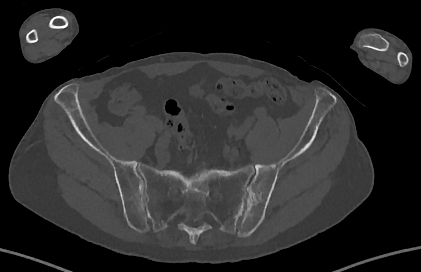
Axial CT, bone window.
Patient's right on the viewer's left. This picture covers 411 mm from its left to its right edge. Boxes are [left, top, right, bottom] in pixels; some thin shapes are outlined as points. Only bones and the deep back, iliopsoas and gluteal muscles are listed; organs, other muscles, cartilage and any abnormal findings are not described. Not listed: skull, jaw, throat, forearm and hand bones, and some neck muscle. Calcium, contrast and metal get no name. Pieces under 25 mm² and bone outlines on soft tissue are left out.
Pelvic level.
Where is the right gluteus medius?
Outline 50,122 60,129 74,148 109,174 115,185 115,195 105,195 51,158 45,139 45,128.
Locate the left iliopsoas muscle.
At [247, 103, 311, 161].
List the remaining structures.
Left gluteus maximus: outline 322,183 329,185 327,192 309,212 272,238 251,241 271,216
Right gluteus minimus: outline 58,111 103,162 82,152 67,138 59,124
Right iliac bone: outline 70,82 78,84 79,106 95,137 117,158 138,164 136,170 144,185 144,232 126,223 110,162 83,141 65,110 54,100 60,88
Right iliopsoas muscle: [84, 108, 154, 158]
Left gluteus medius: outline 336,122 346,125 346,142 338,161 303,189 280,204 271,205 271,196 285,174 325,147
Right paraspinal muscles: [158, 228, 187, 247]
Left paraspinal muscles: [202, 233, 226, 247]
Left iliac bone: outline 318,87 330,90 336,96 336,103 317,127 310,146 279,170 259,226 248,235 240,235 254,165 273,164 297,143 311,118
Right gluteus maximus: outline 61,174 109,203 127,229 138,238 122,238 71,205 59,189 56,179
Left gluteus minimus: outline 324,128 327,129 326,138 317,152 297,164 290,165 315,142
Sacrum: [137, 165, 253, 244]